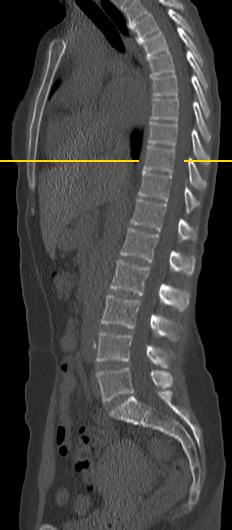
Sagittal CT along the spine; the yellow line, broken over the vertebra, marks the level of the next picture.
Level: T10.
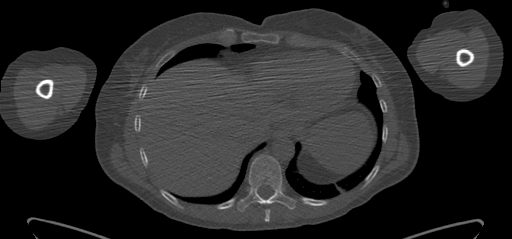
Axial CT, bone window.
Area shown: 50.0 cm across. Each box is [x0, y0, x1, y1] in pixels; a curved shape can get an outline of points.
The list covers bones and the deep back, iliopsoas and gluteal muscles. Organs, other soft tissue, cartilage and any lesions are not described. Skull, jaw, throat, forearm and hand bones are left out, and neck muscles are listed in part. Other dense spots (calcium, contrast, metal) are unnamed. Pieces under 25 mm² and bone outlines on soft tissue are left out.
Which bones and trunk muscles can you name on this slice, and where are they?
Part of T9 at [264, 209, 270, 220]. T10 vertebra: [237, 155, 294, 211]. The left 5th rib is at [341, 47, 359, 60]. The left 6th rib is at [372, 75, 380, 86]. Left 7th rib: [380, 100, 387, 111]. Left 8th rib at [383, 126, 387, 142]. Left 9th rib: [363, 166, 379, 186]. Left 10th rib at [299, 198, 327, 205]. Right 5th rib: [157, 52, 173, 66]. The right 6th rib is at [140, 84, 146, 99]. Right 7th rib: [135, 115, 140, 131]. Right 8th rib at [140, 147, 146, 166]. Right 9th rib at [161, 190, 182, 208]. Right 10th rib at [218, 198, 241, 208]. Sternum: [242, 32, 278, 43]. Left humerus at [455, 48, 474, 66]. Right humerus at [35, 79, 54, 99]. The left deep back muscles are at [272, 206, 317, 220]. Right deep back muscles: [220, 206, 263, 222].